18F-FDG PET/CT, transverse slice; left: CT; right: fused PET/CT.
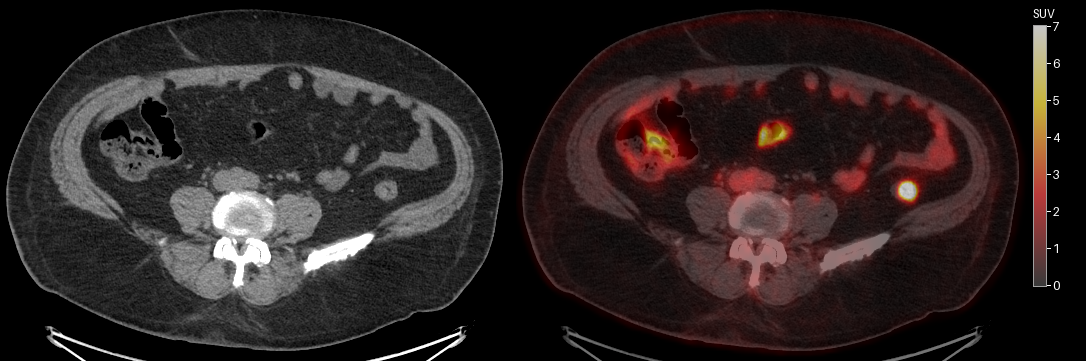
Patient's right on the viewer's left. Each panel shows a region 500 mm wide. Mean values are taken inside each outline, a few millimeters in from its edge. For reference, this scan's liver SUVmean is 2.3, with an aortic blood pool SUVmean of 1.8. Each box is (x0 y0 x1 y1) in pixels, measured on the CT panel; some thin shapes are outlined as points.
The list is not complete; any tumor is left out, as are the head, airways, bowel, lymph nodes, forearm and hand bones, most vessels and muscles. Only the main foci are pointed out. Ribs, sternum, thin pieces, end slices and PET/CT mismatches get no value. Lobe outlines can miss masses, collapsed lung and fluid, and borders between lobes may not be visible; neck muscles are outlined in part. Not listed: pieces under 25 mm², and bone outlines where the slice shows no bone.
Lower abdomen, at the iliac crests.
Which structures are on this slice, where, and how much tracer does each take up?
| Structure | Location | Uptake |
|---|---|---|
| left common iliac artery | (244 172 259 187) | - |
| right common iliac artery | (231 168 244 180) | - |
| inferior vena cava | (215 171 227 185) | - |
| left deep back muscles | (247 259 299 303) | SUVmean 0.6 |
| right deep back muscles | (165 249 230 295) | SUVmean 0.5 |
| left psoas | (277 195 318 236) | SUVmean 0.5 |
| right psoas | (173 188 212 231) | SUVmean 0.5 |
| left ilium | outline 370,233 373,234 370,241 353,254 305,270 304,264 313,252 | SUVmean 0.6 |
| vertebrae (parts of two levels) | (214 197 239 226) and (214 238 229 257) and (248 240 270 262) and outline 228,245 239,257 246,253 249,246 259,251 258,261 250,260 243,264 240,284 234,283 236,262 221,257 223,248 | SUVmean 1.0 |
There is also increased uptake at (382 181 401 200), (243 126 269 145) and (130 132 149 148) (brightest of these: peak above SUV 7, the top of the scale), outside the named organs.